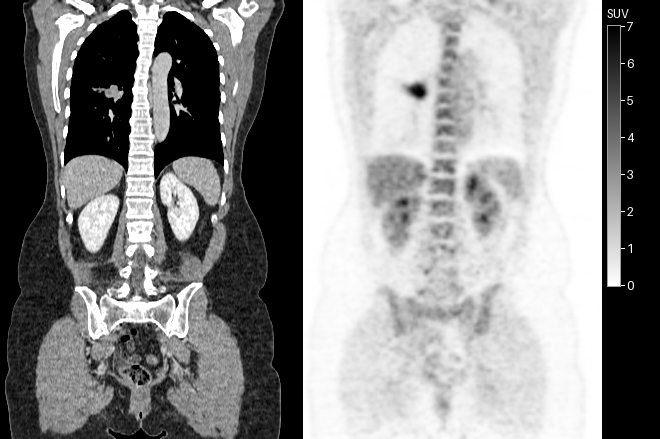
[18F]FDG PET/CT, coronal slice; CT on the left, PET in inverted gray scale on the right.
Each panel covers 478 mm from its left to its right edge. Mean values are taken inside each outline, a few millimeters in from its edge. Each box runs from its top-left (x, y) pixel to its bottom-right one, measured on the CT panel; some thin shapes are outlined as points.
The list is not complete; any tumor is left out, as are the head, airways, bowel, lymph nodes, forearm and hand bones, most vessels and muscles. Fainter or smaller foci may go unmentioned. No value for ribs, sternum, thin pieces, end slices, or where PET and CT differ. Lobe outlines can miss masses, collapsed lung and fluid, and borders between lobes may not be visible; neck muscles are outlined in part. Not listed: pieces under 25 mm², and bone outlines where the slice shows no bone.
The plane lies in the back part of the trunk.
[{"structure": "left kidney", "location": "(159, 173) to (197, 239)", "uptake": "mean SUV 3.2"}, {"structure": "right kidney", "location": "(77, 193) to (118, 250)", "uptake": "mean SUV 3.1"}, {"structure": "liver", "location": "(63, 154) to (122, 207)", "uptake": "mean SUV 3.0"}, {"structure": "lower lobe of the left lung", "location": "(154, 81) to (222, 175) and (168, 73) to (172, 98)", "uptake": "mean SUV 0.5"}, {"structure": "lower lobe of the right lung", "location": "(64, 71) to (134, 170)", "uptake": "mean SUV 0.6"}, {"structure": "upper lobe of the left lung", "location": "(154, 11) to (219, 98)", "uptake": "mean SUV 0.5"}, {"structure": "upper lobe of the right lung", "location": "(72, 11) to (138, 82)", "uptake": "mean SUV 0.5"}, {"structure": "spleen", "location": "(172, 156) to (220, 205)", "uptake": "mean SUV 1.9"}, {"structure": "aorta", "location": "(151, 53) to (171, 142)", "uptake": "mean SUV 1.9"}, {"structure": "pulmonary artery", "location": "(176, 79) to (181, 93)"}, {"structure": "left gluteus maximus", "location": "(173, 315) to (240, 436)", "uptake": "mean SUV 0.8"}, {"structure": "right gluteus maximus", "location": "(39, 315) to (109, 430)", "uptake": "mean SUV 0.8"}, {"structure": "left gluteus medius", "location": "(189, 289) to (208, 331)", "uptake": "mean SUV 1.0"}, {"structure": "right gluteus medius", "location": "(71, 293) to (86, 327)", "uptake": "mean SUV 0.9"}, {"structure": "left psoas muscle", "location": "(154, 201) to (166, 256)", "uptake": "mean SUV 1.1"}, {"structure": "right psoas muscle", "location": "(113, 206) to (124, 262)", "uptake": "mean SUV 1.2"}, {"structure": "left iliac bone", "location": "outline (193, 281) (195, 283) (200, 281) (202, 284) (195, 289) (187, 302) (187, 329) (185, 335) (183, 337) (178, 337) (174, 333) (170, 335) (170, 323) (179, 303) (177, 295)", "uptake": "mean SUV 2.6"}, {"structure": "right iliac bone", "location": "outline (78, 285) (87, 287) (95, 295) (94, 301) (105, 333) (94, 339) (88, 333) (86, 302) (83, 296) (74, 290) (74, 287)", "uptake": "mean SUV 2.5"}, {"structure": "sacrum", "location": "(100, 295) to (174, 335)", "uptake": "mean SUV 2.4"}, {"structure": "left clavicle", "location": "(203, 0) to (219, 7)"}, {"structure": "right clavicle", "location": "(66, 0) to (93, 14)", "uptake": "mean SUV 1.6"}, {"structure": "left humerus", "location": "(237, 0) to (257, 18)", "uptake": "mean SUV 0.9"}, {"structure": "left scapula", "location": "(212, 6) to (243, 46) and (234, 83) to (236, 91)", "uptake": "mean SUV 1.4"}, {"structure": "right scapula", "location": "outline (67, 11) (74, 15) (83, 13) (83, 22) (79, 27) (71, 29) (63, 39) (56, 79) (59, 103) (59, 112) (57, 112) (54, 108) (51, 83) (52, 54) (59, 40) (59, 28) (55, 23)", "uptake": "mean SUV 1.6"}, {"structure": "vertebrae (parts of 18 levels)", "location": "(132, 0) to (140, 1) and (157, 0) to (161, 1) and (135, 4) to (157, 20) and (137, 21) to (155, 35) and (139, 34) to (155, 48) and (137, 49) to (153, 63) and (135, 62) to (148, 76) and (132, 75) to (146, 89) and (132, 92) to (147, 104) and (130, 107) to (150, 121) and (129, 122) to (153, 138) and (128, 139) to (153, 155) and (127, 158) to (153, 173) and (126, 176) to (153, 196) and (126, 199) to (152, 217) and (126, 221) to (152, 241) and (126, 244) to (136, 254) and (143, 244) to (153, 256) and (120, 266) to (130, 277) and (145, 266) to (156, 277) and (145, 280) to (164, 294) and (107, 283) to (128, 297) and (133, 296) to (138, 299)", "uptake": "mean SUV 3.2"}, {"structure": "right ribs", "location": "(109, 4) to (126, 14) and (133, 17) to (136, 22) and (88, 24) to (94, 29) and (77, 38) to (83, 44) and (71, 51) to (75, 59) and (66, 69) to (71, 80) and (64, 88) to (69, 98) and (65, 107) to (69, 117) and (63, 126) to (66, 138) and (60, 152) to (63, 164) and (60, 186) to (63, 196) and (66, 214) to (71, 222)"}, {"structure": "left ribs", "location": "(162, 6) to (192, 20) and (158, 19) to (160, 23) and (204, 30) to (212, 35) and (214, 43) to (218, 50) and (218, 56) to (222, 65) and (219, 73) to (223, 83) and (220, 92) to (224, 102) and (218, 113) to (222, 123) and (221, 133) to (224, 145) and (224, 159) to (227, 172) and (221, 193) to (224, 203) and (212, 214) to (216, 220)"}]
Increased uptake in or close to the left kidney lies at (164, 178) to (173, 192), (177, 214) to (183, 222) and (179, 195) to (186, 202); highest among them: SUV up to 6.0 here. Increased uptake in or close to the right kidney lies at (94, 199) to (104, 205) and (98, 214) to (104, 222); highest among them: SUV up to 6.2 here.
Focal uptake in the right lung field, in or next to the lower lobe of the right lung, at (104, 84) to (122, 98): peak above the display maximum of SUV 7.